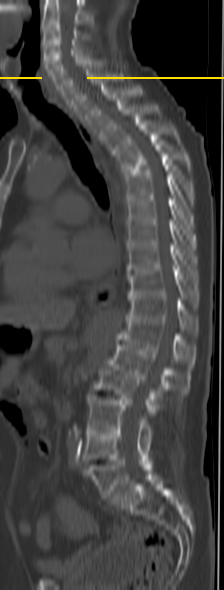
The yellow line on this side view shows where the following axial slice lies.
Level: C6.
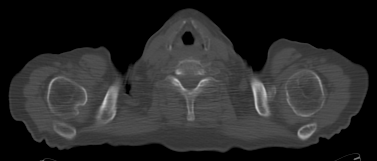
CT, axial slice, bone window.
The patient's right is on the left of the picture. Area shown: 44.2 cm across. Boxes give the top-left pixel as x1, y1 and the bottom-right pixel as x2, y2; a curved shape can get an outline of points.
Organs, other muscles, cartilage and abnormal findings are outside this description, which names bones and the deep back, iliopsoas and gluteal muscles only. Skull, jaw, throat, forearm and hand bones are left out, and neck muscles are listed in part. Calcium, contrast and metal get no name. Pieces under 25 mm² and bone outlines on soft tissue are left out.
Labeled structures:
- C6 vertebra: x1=175 y1=59 x2=208 y2=75
- Part of C7: outline 167,76 177,79 187,90 194,89 204,78 211,77 218,83 205,86 195,96 192,103 193,119 189,120 186,99 176,87 157,85
- Left clavicle: x1=252 y1=80 x2=272 y2=117
- Right clavicle: x1=95 y1=86 x2=116 y2=125
- Left humerus: x1=285 y1=70 x2=324 y2=116
- Right humerus: x1=47 y1=76 x2=87 y2=119
- Left scapula: x1=298 y1=122 x2=316 y2=139 and x1=267 y1=89 x2=274 y2=100
- Right scapula: x1=54 y1=119 x2=75 y2=138
- Left deep back muscles: x1=196 y1=98 x2=216 y2=121
- Right deep back muscles: x1=162 y1=94 x2=182 y2=119